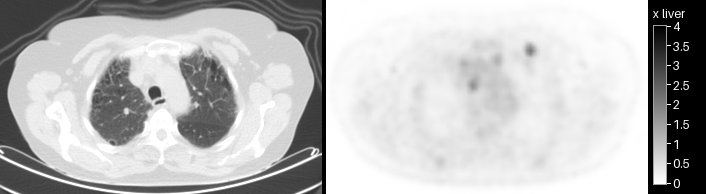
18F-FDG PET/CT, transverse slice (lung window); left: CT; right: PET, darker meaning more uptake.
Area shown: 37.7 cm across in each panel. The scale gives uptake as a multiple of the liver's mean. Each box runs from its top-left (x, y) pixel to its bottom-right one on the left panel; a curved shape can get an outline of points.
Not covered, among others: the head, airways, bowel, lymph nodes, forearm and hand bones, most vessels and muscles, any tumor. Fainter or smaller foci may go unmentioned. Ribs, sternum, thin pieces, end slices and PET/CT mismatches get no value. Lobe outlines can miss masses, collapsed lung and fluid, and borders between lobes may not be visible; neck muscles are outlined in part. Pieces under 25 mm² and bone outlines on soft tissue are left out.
Chest.
| Structure | Location | Uptake |
|---|---|---|
| left lower lobe | (178, 120) to (229, 146) | - |
| left upper lobe | (177, 51) to (235, 126) | mean uptake 0.3 times the liver's |
| right upper lobe | (89, 58) to (152, 144) | mean uptake 0.3 times the liver's |
| aorta | (158, 68) to (188, 110) | mean uptake 0.8 times the liver's |
| left deep back muscles | (166, 147) to (189, 165) | mean uptake 0.4 times the liver's |
| right deep back muscles | (134, 146) to (158, 163) | mean uptake 0.5 times the liver's |
| left scapula | outline (268, 101) (274, 104) (263, 114) (263, 126) (258, 137) (262, 152) (256, 155) (255, 148) (251, 146) (221, 162) (252, 140) (260, 126) (260, 106) | - |
| right scapula | outline (57, 102) (63, 107) (71, 131) (103, 158) (72, 143) (67, 148) (69, 159) (63, 156) (59, 142) (61, 126) (47, 115) (47, 109) | mean uptake 0.3 times the liver's |
| sternum | (143, 39) to (181, 56) | - |
| vertebrae (parts of two levels) | (151, 109) to (170, 123) and (138, 121) to (177, 150) and (159, 157) to (162, 163) | - |
| right ribs | (87, 81) to (94, 100) and (85, 119) to (92, 134) and (142, 123) to (148, 135) and (100, 144) to (116, 152) | - |
| left ribs | (228, 69) to (237, 89) and (235, 112) to (241, 126) and (173, 124) to (178, 135) and (218, 136) to (233, 149) | - |
Focal uptake in the chest, left of the midline, next to the left upper lobe, at (200, 45) to (208, 55): peak uptake 2.1 times the liver's mean. There is a focus of increased uptake in the chest, right of the midline (peak uptake 1.7 times the liver's mean), at (144, 81) to (150, 89).